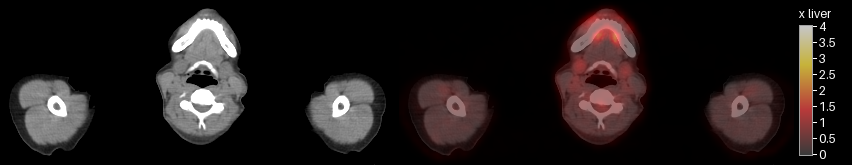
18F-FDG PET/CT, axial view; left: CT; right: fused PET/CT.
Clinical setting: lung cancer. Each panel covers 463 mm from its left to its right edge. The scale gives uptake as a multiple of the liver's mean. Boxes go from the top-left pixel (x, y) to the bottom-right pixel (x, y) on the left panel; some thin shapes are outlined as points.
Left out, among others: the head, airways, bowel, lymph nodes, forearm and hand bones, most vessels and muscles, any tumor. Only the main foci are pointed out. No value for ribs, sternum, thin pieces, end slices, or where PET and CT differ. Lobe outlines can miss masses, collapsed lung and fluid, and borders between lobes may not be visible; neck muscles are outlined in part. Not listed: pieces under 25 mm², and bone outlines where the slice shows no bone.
Level of the middle cervical spine.
Left deep back muscles (part) at (208, 119) to (214, 125). Left humerus, (333, 96) to (348, 116), mean uptake 0.4 times the liver's. Right humerus, (48, 96) to (65, 116), mean uptake 0.4 times the liver's. Cervical vertebrae (parts of two levels): (193, 90) to (210, 98) and outline (211, 94) (214, 97) (213, 101) (215, 103) (221, 101) (223, 108) (220, 112) (208, 114) (202, 120) (204, 127) (199, 126) (200, 120) (197, 115) (182, 108) (180, 104) (184, 100) (197, 112) (205, 113) (213, 105) (193, 102) (191, 96) (206, 100).
A focus of increased uptake lies at the level of the middle of the neck, over 4 cm in front of the spine, at (211, 30) to (219, 42); peak uptake 1.9 times the liver's mean. A focus of increased uptake lies at the level of the middle of the neck, over 4 cm in front of the spine, near the midline, at (195, 30) to (204, 39); peak uptake 1.8 times the liver's mean.